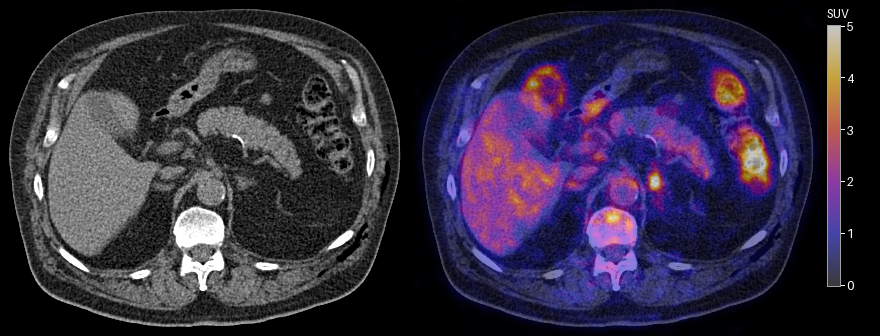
FDG PET/CT, axial view; left: CT; right: fused PET/CT.
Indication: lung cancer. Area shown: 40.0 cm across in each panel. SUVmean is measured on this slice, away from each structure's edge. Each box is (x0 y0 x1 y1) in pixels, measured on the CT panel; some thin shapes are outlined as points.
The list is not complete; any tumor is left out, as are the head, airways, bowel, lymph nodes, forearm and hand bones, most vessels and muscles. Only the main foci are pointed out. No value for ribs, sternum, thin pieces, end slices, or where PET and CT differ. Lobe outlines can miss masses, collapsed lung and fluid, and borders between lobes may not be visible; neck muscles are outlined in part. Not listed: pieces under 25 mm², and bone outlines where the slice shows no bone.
Abdominal level.
[{"structure": "left adrenal", "location": "(234 174 253 190)", "uptake": "no mean, as the focus overlaps it"}, {"structure": "right adrenal", "location": "(153 181 173 191)"}, {"structure": "gallbladder", "location": "(86 91 127 137)", "uptake": "mean SUV 1.3"}, {"structure": "liver", "location": "(48 92 158 254) and (105 92 138 131)", "uptake": "mean SUV 2.2"}, {"structure": "pancreas", "location": "outline 230,106 241,108 246,115 261,118 266,125 273,126 292,141 301,173 291,176 269,150 248,147 239,134 223,134 218,130 200,133 197,128 200,112", "uptake": "mean SUV 1.5"}, {"structure": "stomach with its contents", "location": "outline 225,49 249,52 255,58 255,65 250,70 222,71 215,87 196,100 185,113 176,116 166,110 171,94 193,80 211,55", "uptake": "mean SUV 1.3"}, {"structure": "aorta", "location": "(197 175 225 205)", "uptake": "mean SUV 1.9"}, {"structure": "IVC", "location": "(160 166 184 179)"}, {"structure": "portal or splenic vein", "location": "(157 140 182 153) and (262 154 279 168)"}, {"structure": "left paraspinal muscles", "location": "(210 265 295 302)", "uptake": "mean SUV 0.7"}, {"structure": "right paraspinal muscles", "location": "(114 271 195 307)", "uptake": "mean SUV 0.8"}, {"structure": "vertebrae (parts of two levels)", "location": "(174 208 222 250) and (213 249 222 268) and (180 254 190 274) and outline 213,260 219,266 219,270 214,268 205,275 205,288 200,290 199,275 196,271 188,271 186,268 190,267 191,262 199,263 202,266", "uptake": "mean SUV 2.9"}, {"structure": "right ribs", "location": "(45 131 56 142) and (34 174 41 197) and (59 248 87 270) and (131 270 149 277)"}, {"structure": "left ribs", "location": "(353 114 364 124) and (367 149 373 174) and (330 231 352 248) and (256 263 278 268)"}]
There is a focus of increased uptake in the left adrenal (peak above the display maximum of SUV 5), at (237 174 246 187).
Further areas of uptake in the abdomen or pelvis: (330 137 353 179), (307 90 320 101) and (115 80 124 87); brightest of these: peak above the display maximum of SUV 5.